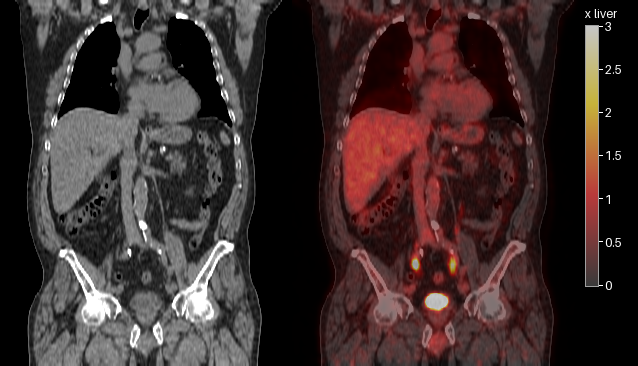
FDG PET/CT, coronal slice; left: CT; right: fused PET/CT.
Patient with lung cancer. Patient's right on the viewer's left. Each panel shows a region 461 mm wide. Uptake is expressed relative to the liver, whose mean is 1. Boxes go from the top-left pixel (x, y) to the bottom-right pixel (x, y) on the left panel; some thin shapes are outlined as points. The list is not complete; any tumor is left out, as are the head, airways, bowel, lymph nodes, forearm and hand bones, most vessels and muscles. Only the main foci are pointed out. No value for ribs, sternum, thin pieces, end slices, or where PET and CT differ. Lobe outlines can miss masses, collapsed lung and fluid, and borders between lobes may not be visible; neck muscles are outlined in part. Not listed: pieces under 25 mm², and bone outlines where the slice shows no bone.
The plane lies in the middle of the trunk.
The urinary bladder is at (130, 291) to (161, 312), peak above 3 times the liver's mean, the top of the scale. The liver is at (50, 106) to (125, 215), here 1.0 times the whole liver's mean. Left lower lobe at (225, 119) to (231, 124). The right lower lobe is at (59, 97) to (118, 115). Right middle lobe, (66, 75) to (117, 99), mean uptake 0.3 times the liver's. Left upper lobe, (168, 19) to (229, 118), mean uptake 0.2 times the liver's. Right upper lobe (70, 22) to (119, 83): mean uptake 0.2 times the liver's. The pancreas is at (169, 153) to (185, 171), mean uptake 0.4 times the liver's. Spleen at (220, 131) to (230, 143). Stomach, (154, 125) to (191, 146), mean uptake 0.6 times the liver's. Myocardium outline (173, 78) (182, 78) (183, 81) (187, 81) (190, 84) (190, 87) (195, 91) (198, 105) (196, 112) (190, 118) (186, 118) (185, 121) (176, 121) (175, 124) (168, 124) (167, 121) (160, 121) (158, 116) (182, 116) (190, 105) (190, 97) (181, 87) (168, 87) (169, 81) (172, 81): mean uptake 0.5 times the liver's. Left atrium (130, 81) to (166, 112): mean uptake 0.6 times the liver's. Right atrium: (128, 100) to (142, 112). Left ventricle, (159, 88) to (189, 115), mean uptake 0.6 times the liver's. The aorta is at (134, 178) to (147, 224) and (135, 34) to (160, 55), mean uptake 0.7 times the liver's. The left iliac artery is at outline (143, 225) (147, 225) (149, 228) (151, 238) (163, 244) (164, 256) (161, 256) (161, 253) (154, 246) (145, 243) and (168, 266) to (172, 274). Left external iliac artery at (173, 282) to (176, 287). Right iliac artery: (121, 250) to (131, 259). Left common iliac vein at (134, 235) to (143, 246). Left external iliac vein at (166, 285) to (175, 293). Right common iliac vein: (126, 235) to (134, 246). Right iliac vein: (114, 285) to (122, 293). Inferior vena cava, (120, 106) to (143, 230), mean uptake 0.7 times the liver's. Portal and splenic vein: (165, 153) to (172, 162) and (92, 147) to (100, 152). The pulmonary artery is at (137, 53) to (160, 68), mean uptake 0.7 times the liver's. Left gluteus medius (224, 257) to (242, 293): mean uptake 0.2 times the liver's. The right gluteus medius is at (56, 272) to (63, 290). Left gluteus minimus, (212, 260) to (225, 299), mean uptake 0.2 times the liver's. Right gluteus minimus, (62, 263) to (77, 299), mean uptake 0.3 times the liver's. Left iliopsoas, (165, 235) to (213, 287) and (204, 325) to (214, 343), mean uptake 0.2 times the liver's. The right iliopsoas is at (78, 257) to (109, 293) and (76, 328) to (87, 349), mean uptake 0.3 times the liver's. The left ilium and acetabulum are at outline (220, 241) (227, 241) (228, 244) (232, 244) (232, 249) (229, 249) (228, 252) (223, 252) (215, 263) (206, 285) (206, 296) (194, 296) (187, 303) (184, 312) (181, 315) (176, 315) (172, 309) (174, 297) (180, 291) (185, 291) (186, 288) (190, 288) (194, 284) (197, 275) (200, 274) (203, 266) (209, 262) (216, 244) (219, 244), mean uptake 0.4 times the liver's. The left pubic bone is at (153, 322) to (162, 343). The right ilium and acetabulum are at outline (60, 250) (72, 250) (77, 262) (90, 278) (95, 290) (99, 294) (110, 294) (111, 297) (117, 300) (121, 310) (119, 315) (116, 315) (115, 318) (109, 318) (101, 307) (97, 306) (96, 302) (87, 302) (73, 266) (64, 256) (59, 256), mean uptake 0.4 times the liver's. The right pubic bone is at (130, 325) to (139, 346). Left clavicle: (182, 0) to (188, 2). Right clavicle: (99, 0) to (107, 2). The left femur is at (186, 297) to (213, 321), mean uptake 0.1 times the liver's. Right femur, (81, 300) to (104, 324), mean uptake 0.3 times the liver's. Right ribs: (102, 16) to (111, 24) and (85, 28) to (93, 33) and (77, 41) to (83, 46) and (71, 53) to (76, 58) and (68, 66) to (72, 74) and (63, 78) to (68, 87) and (58, 94) to (63, 102) and (51, 116) to (56, 127) and (45, 141) to (49, 149). The left ribs are at (176, 13) to (186, 18) and (195, 22) to (204, 27) and (206, 34) to (212, 40) and (211, 50) to (216, 55) and (214, 63) to (219, 68) and (217, 75) to (222, 83) and (221, 91) to (227, 99) and (229, 109) to (234, 121) and (234, 135) to (238, 143) and (236, 160) to (240, 168).
There is also increased uptake at (120, 260) to (126, 268) and (158, 260) to (162, 271) (brightest of these: peak above 3 times the liver's mean, the top of the scale), outside the named organs.